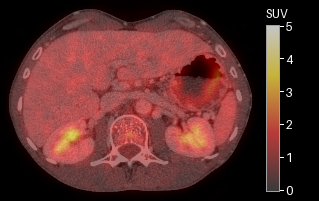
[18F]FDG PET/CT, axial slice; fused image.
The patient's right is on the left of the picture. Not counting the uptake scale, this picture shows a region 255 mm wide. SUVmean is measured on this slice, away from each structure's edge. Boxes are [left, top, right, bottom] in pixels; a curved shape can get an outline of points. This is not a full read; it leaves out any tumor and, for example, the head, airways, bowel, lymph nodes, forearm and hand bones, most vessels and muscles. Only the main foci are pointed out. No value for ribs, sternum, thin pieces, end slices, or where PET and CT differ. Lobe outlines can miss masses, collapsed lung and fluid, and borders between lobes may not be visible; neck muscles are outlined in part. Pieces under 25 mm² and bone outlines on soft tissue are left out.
Abdominal level.
Outlined structures:
Left kidney: [164, 118, 214, 157]; mean SUV 2.0
Right kidney: [43, 120, 94, 163]; mean SUV 1.8
Liver: [23, 30, 208, 145]; mean SUV 1.3
Pancreas: [163, 92, 177, 103]
Spleen: [214, 92, 236, 143]; mean SUV 1.6
Stomach with its contents: [167, 53, 225, 108]; mean SUV 1.2
Aorta: [135, 100, 151, 114]
IVC: [100, 92, 122, 111]; mean SUV 1.1
Portal or splenic vein: [112, 60, 136, 68] and [115, 83, 126, 89] and [163, 103, 174, 108]
Left paraspinal muscles: [134, 163, 200, 188]; mean SUV 0.6
Right paraspinal muscles: [64, 166, 126, 189]; mean SUV 0.6
Left psoas muscle: [151, 121, 166, 151]; mean SUV 0.7
Right psoas muscle: [95, 123, 106, 154]
Vertebra: [91, 115, 166, 166]; mean SUV 1.5
Right ribs: [32, 47, 42, 59] and [23, 69, 28, 77] and [18, 98, 20, 109] and [27, 138, 36, 149]
Left ribs: [215, 46, 225, 55] and [231, 67, 236, 75] and [237, 90, 240, 100] and [231, 127, 236, 139]